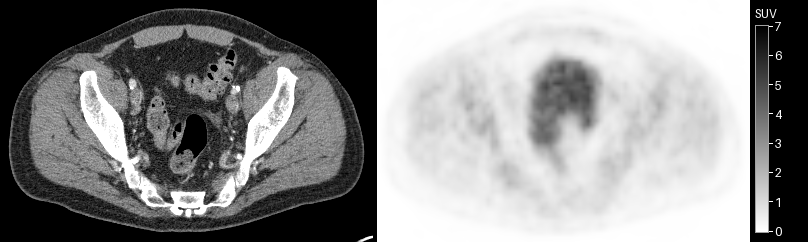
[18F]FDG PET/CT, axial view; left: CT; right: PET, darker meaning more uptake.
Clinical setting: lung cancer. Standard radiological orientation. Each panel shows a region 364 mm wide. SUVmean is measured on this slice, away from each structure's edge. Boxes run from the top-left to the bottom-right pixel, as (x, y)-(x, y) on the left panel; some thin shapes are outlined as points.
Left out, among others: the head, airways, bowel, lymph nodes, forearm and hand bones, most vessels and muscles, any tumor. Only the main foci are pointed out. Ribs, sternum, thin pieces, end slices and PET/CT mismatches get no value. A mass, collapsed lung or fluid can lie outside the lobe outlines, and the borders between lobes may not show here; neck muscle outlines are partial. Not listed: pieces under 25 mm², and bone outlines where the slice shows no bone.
Pelvis.
Anatomy and uptake:
Left iliac artery: (231, 85)-(239, 93)
Right iliac artery: (128, 77)-(136, 89)
Left iliac vein: (226, 93)-(238, 112)
Right iliac vein: (130, 87)-(142, 106)
Left gluteus maximus: outline (331, 156) (335, 157) (336, 169) (329, 177) (274, 190) (242, 209) (234, 209) (236, 199) (277, 171); SUVmean 0.6
Right gluteus maximus: outline (36, 142) (56, 159) (75, 165) (138, 199) (147, 212) (131, 212) (46, 177) (34, 161); SUVmean 0.6
Left gluteus medius: (267, 81)-(341, 167); SUVmean 1.1
Right gluteus medius: outline (46, 82) (55, 85) (59, 115) (65, 126) (80, 144) (101, 157) (107, 165) (104, 170) (48, 152) (34, 140) (31, 129) (34, 96); SUVmean 1.0
Left gluteus minimus: outline (303, 76) (315, 81) (312, 100) (298, 127) (277, 143) (274, 140) (277, 133) (296, 107) (297, 84); SUVmean 0.9
Right gluteus minimus: outline (63, 73) (73, 77) (76, 107) (98, 139) (99, 146) (77, 135) (60, 106) (59, 77); SUVmean 1.0
Left iliopsoas: (242, 54)-(293, 112); SUVmean 0.8
Right iliopsoas: (76, 57)-(125, 107); SUVmean 0.8
Left ilium: outline (282, 67) (295, 76) (292, 109) (269, 146) (250, 162) (244, 183) (237, 183) (240, 157) (246, 153) (248, 124) (276, 89) (277, 70); SUVmean 1.5
Right ilium: outline (85, 71) (95, 73) (99, 92) (121, 119) (125, 156) (135, 161) (132, 164) (138, 176) (136, 186) (130, 186) (122, 162) (106, 150) (86, 123) (80, 103) (80, 76); SUVmean 1.6
Sacrum: (139, 178)-(235, 215); SUVmean 0.9
Further areas of uptake in the abdomen or pelvis: (161, 63)-(215, 114), (162, 124)-(173, 140) and (209, 116)-(212, 123); brightest of these: peak SUV 5.2 in this picture.